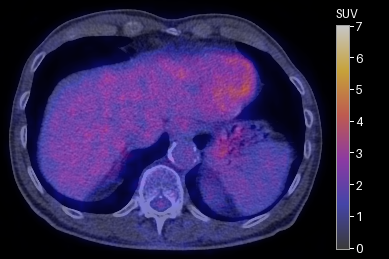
FDG PET/CT, axial view; PET fused with CT.
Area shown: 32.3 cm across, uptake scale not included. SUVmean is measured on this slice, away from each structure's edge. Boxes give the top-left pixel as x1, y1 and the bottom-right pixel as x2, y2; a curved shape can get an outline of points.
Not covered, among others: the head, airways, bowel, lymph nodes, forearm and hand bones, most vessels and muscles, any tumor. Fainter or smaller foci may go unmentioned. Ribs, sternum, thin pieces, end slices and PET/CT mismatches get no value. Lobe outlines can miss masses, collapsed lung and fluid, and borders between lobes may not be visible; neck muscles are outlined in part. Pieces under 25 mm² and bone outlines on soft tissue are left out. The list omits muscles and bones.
Level of the lung bases and upper abdomen.
On this slice:
Left kidney: x1=202 y1=186 x2=220 y2=205
Liver: x1=38 y1=61 x2=200 y2=199; SUVmean about 2.2
Left lower lobe: outline 276,80 288,80 295,87 305,123 301,159 288,188 290,172 299,155 295,138 281,128 277,117 242,114 266,84 and x1=185 y1=169 x2=211 y2=216 and x1=195 y1=136 x2=203 y2=148; SUVmean about 0.3, well below the liver
Right lower lobe: outline 61,46 117,47 121,57 70,69 52,84 44,98 34,138 34,166 41,180 56,195 76,204 108,200 124,182 132,153 154,146 162,135 168,138 163,154 140,170 128,202 115,211 84,211 64,205 47,191 33,169 27,145 25,106 32,92 36,70 45,56; SUVmean about 0.5, well below the liver
Right middle lobe: x1=64 y1=38 x2=126 y2=46
Left upper lobe: x1=239 y1=44 x2=288 y2=83
Spleen: x1=221 y1=141 x2=291 y2=214; SUVmean about 1.7, below the liver
Stomach: x1=205 y1=120 x2=266 y2=172; SUVmean about 2.3, similar to the liver
Myocardium: x1=216 y1=60 x2=257 y2=103
Left ventricle: x1=227 y1=67 x2=251 y2=94; SUVmean about 3.1, above the liver
Right ventricle: x1=195 y1=53 x2=232 y2=80; SUVmean about 2.4, similar to the liver
Aorta: x1=169 y1=140 x2=198 y2=169; SUVmean about 1.7, below the liver
Inferior vena cava: x1=129 y1=127 x2=144 y2=142